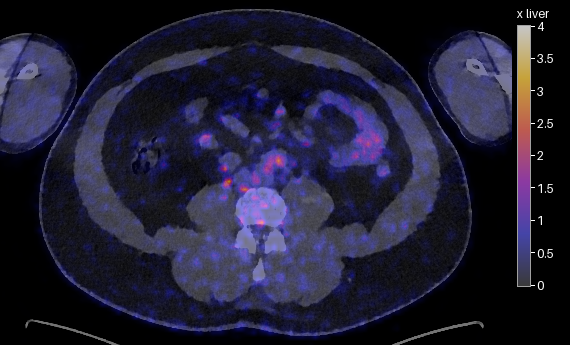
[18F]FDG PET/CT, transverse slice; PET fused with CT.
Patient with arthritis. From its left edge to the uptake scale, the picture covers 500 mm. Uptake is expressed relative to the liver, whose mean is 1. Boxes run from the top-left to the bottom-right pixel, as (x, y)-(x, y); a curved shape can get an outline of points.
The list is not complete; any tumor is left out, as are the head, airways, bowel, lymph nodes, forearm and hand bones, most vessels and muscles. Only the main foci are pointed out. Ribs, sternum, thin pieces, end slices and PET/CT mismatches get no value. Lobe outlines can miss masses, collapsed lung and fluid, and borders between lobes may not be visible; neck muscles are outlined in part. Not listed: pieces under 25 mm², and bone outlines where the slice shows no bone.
Abdomen.
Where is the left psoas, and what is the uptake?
At (284, 179)-(328, 230); mean uptake 0.2 times the liver's.
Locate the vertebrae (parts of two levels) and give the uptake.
At (235, 189)-(286, 251) and (242, 238)-(254, 251) and (265, 238)-(278, 252) and (253, 263)-(263, 278); mean uptake 0.8 times the liver's.
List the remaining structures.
Right deep back muscles: (177, 242)-(251, 298); mean uptake 0.3 times the liver's
Inferior vena cava: (233, 169)-(255, 186); mean uptake 0.7 times the liver's
Left deep back muscles: (268, 242)-(337, 300); mean uptake 0.3 times the liver's
Aorta: (258, 169)-(272, 183)
Right psoas: (189, 184)-(236, 230); mean uptake 0.3 times the liver's
There is increased uptake at (225, 179)-(230, 185) (peak uptake 3.2 times the liver's mean).